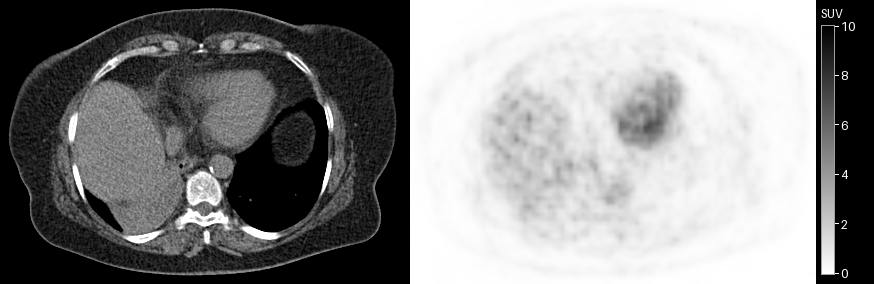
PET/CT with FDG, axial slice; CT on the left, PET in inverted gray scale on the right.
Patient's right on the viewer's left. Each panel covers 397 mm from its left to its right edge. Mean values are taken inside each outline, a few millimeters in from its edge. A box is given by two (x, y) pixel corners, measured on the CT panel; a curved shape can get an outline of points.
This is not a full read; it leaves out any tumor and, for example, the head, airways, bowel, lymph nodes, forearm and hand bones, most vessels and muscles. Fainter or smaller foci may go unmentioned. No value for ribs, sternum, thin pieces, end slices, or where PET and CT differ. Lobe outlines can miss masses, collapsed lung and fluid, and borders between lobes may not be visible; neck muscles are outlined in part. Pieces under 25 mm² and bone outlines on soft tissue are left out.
Lower chest and upper abdomen.
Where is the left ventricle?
At (219, 88)-(262, 130).
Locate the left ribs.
At (290, 54)-(310, 75) and (325, 106)-(332, 130) and (320, 160)-(330, 195) and (241, 225)-(278, 238).
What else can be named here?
Right lower lobe: outline (86, 191) (107, 206) (119, 228) (109, 224) (97, 213) (89, 202)
Left deep back muscles: (211, 226)-(250, 248); SUVmean 0.7
Right ribs: (94, 59)-(116, 81) and (69, 116)-(76, 141) and (73, 165)-(84, 199) and (126, 231)-(162, 242)
Myocardium: (202, 74)-(276, 145); SUVmean 3.8
Right ventricle: (177, 69)-(255, 105); SUVmean 1.4
Vertebrae (parts of two levels): (187, 173)-(220, 206) and (175, 211)-(231, 229) and (204, 230)-(208, 241); SUVmean 2.2
Right deep back muscles: (157, 225)-(201, 250); SUVmean 0.6
Aorta: (210, 154)-(233, 178); SUVmean 1.3
Liver: (76, 82)-(165, 224); SUVmean 2.1
Inferior vena cava: (165, 128)-(182, 153); SUVmean 1.0
Left lower lobe: (228, 100)-(327, 230) and (277, 111)-(286, 121); SUVmean 0.6